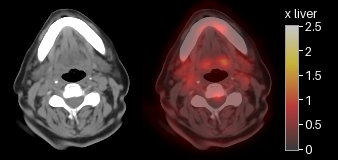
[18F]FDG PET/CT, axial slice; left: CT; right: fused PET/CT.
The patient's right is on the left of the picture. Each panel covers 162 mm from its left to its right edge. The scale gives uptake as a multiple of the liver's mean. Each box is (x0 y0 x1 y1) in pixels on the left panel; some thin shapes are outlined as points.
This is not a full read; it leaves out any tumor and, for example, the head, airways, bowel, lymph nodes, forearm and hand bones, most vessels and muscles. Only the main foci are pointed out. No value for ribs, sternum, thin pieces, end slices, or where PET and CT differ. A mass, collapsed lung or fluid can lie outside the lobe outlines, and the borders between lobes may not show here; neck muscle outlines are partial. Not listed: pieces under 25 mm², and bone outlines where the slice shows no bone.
Level of the middle cervical spine.
| Structure | Location |
|---|---|
| cervical vertebrae (parts of two levels) | (65 84 80 96) and (85 93 98 104) and (50 95 62 104) and (52 100 94 118) |